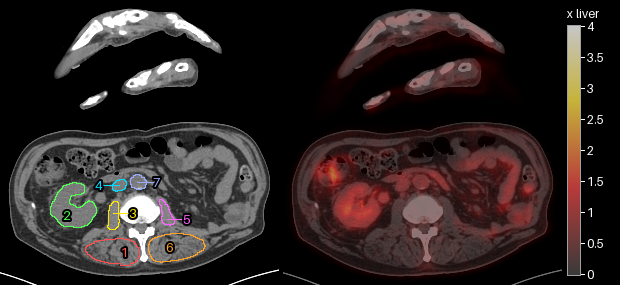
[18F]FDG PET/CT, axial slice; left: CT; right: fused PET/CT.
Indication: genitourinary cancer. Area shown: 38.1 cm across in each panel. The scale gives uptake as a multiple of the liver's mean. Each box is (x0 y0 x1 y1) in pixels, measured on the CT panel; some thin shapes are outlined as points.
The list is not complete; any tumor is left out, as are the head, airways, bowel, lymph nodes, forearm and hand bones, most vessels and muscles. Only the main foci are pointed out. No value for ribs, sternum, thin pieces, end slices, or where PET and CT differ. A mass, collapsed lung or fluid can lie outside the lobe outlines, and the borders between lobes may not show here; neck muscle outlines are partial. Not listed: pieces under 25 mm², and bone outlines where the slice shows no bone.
Abdomen.
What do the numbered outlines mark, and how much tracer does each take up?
1: right deep back muscles, mean uptake 0.2 times the liver's
2: right kidney, mean uptake 1.2 times the liver's
3: right psoas, mean uptake 0.2 times the liver's
4: inferior vena cava, mean uptake 0.8 times the liver's
5: left psoas, mean uptake 0.2 times the liver's
6: left deep back muscles, mean uptake 0.2 times the liver's
7: aorta, mean uptake 0.8 times the liver's
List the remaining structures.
Vertebra: (122 197 157 223) and outline 150,227 153,228 153,233 146,238 144,244 147,258 146,260 141,260 142,250 139,240 136,236 130,236 129,229 135,229 139,234 144,234; mean uptake 0.3 times the liver's